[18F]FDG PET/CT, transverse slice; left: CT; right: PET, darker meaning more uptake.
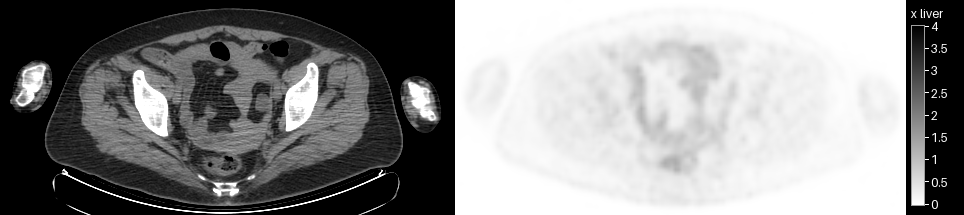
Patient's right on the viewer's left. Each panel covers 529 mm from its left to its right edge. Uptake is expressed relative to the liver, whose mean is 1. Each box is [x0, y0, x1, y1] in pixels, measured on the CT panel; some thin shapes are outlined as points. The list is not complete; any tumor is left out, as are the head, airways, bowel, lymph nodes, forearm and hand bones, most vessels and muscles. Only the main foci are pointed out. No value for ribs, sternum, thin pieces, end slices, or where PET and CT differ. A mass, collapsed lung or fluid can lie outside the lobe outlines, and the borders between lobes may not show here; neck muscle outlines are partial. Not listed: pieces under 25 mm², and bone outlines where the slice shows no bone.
Pelvis.
Anatomy and uptake:
Left external iliac artery: [273, 78, 279, 86]
Right external iliac artery: [175, 82, 180, 89]
Left external iliac vein: [272, 87, 280, 100]
Right external iliac vein: [173, 88, 180, 103]
Left gluteus maximus: outline 360,119 364,119 360,135 347,148 297,167 270,181 259,178 268,164 304,141; mean uptake 0.2 times the liver's
Right gluteus maximus: outline 87,121 123,133 168,156 193,173 198,185 189,186 163,177 139,164 104,151 92,137; mean uptake 0.3 times the liver's
Left gluteus medius: [310, 67, 365, 131]; mean uptake 0.2 times the liver's
Right gluteus medius: [82, 77, 126, 130]; mean uptake 0.3 times the liver's
Left gluteus minimus: outline 333,67 343,69 337,90 320,117 308,125 324,89 326,74; mean uptake 0.3 times the liver's
Right gluteus minimus: outline 108,73 119,78 143,127 131,120 115,100 106,84 105,75; mean uptake 0.3 times the liver's
Left iliopsoas: outline 321,51 329,52 331,58 324,63 309,63 303,76 284,89 282,75 302,60; mean uptake 0.2 times the liver's
Right iliopsoas: outline 122,60 142,65 167,78 172,84 172,94 168,98 164,97 151,86 141,71 121,68 118,62; mean uptake 0.3 times the liver's
Left ilium: [285, 63, 317, 130]; mean uptake 0.4 times the liver's
Right ilium: [133, 70, 167, 136]; mean uptake 0.5 times the liver's
Sacrum: outline 251,175 253,177 233,194 228,191 218,194 213,187 199,178 199,176 204,176 212,183 240,183